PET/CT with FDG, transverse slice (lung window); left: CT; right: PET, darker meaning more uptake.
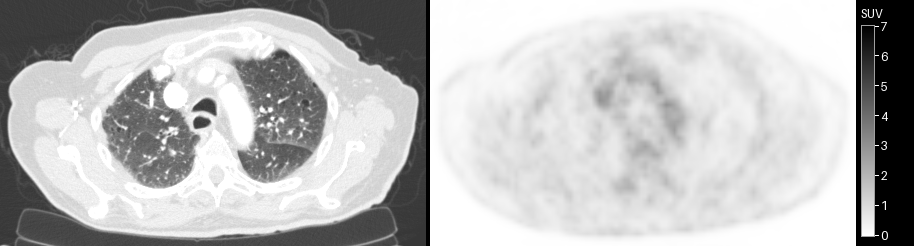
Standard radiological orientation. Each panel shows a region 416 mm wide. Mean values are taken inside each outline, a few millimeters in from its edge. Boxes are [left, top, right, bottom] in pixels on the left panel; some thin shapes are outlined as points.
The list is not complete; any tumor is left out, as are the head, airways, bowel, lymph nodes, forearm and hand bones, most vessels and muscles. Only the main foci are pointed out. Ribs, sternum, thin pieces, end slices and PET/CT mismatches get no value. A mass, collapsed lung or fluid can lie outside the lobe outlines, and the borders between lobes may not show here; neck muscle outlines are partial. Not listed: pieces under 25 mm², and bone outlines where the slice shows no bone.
Chest.
Structures:
Lower lobe of the left lung: [238, 140, 314, 182]; mean SUV 0.7
Upper lobe of the left lung: [231, 49, 326, 149]; mean SUV 0.6
Upper lobe of the right lung: [102, 69, 198, 188]; mean SUV 0.8
Aorta: [224, 94, 252, 143]
Left paraspinal muscles: [222, 191, 249, 208]; mean SUV 0.9
Right paraspinal muscles: [182, 191, 212, 210]; mean SUV 1.0
Left scapula: outline 350,141 361,141 364,148 348,155 345,167 326,191 328,198 339,202 336,206 327,207 315,194 308,193 280,206 284,197 318,189 328,182 342,167 346,145
Right scapula: outline 67,144 77,149 82,171 93,184 109,195 120,191 140,205 141,215 120,196 119,199 107,200 107,210 102,216 91,216 89,209 99,200 81,178 76,166 59,155 58,147; mean SUV 0.9
Sternum: [183, 28, 241, 59]
Vertebrae (parts of two levels): [199, 130, 234, 165] and outline 207,166 210,166 207,177 215,189 224,180 226,169 231,178 254,193 247,194 225,186 221,191 198,188 187,196 179,196 184,187 204,176 and [211, 192, 221, 205]; mean SUV 2.1
Right ribs: [116, 74, 132, 91] and [91, 109, 100, 129] and [98, 144, 112, 169] and outline 196,161 200,165 198,175 178,192 142,197 127,188 128,183 148,189 172,187 192,173
Left ribs: [290, 47, 314, 73] and [328, 94, 337, 117] and [315, 135, 332, 165] and outline 234,163 239,172 256,182 278,183 290,178 298,178 300,182 289,190 262,193 235,176 232,169